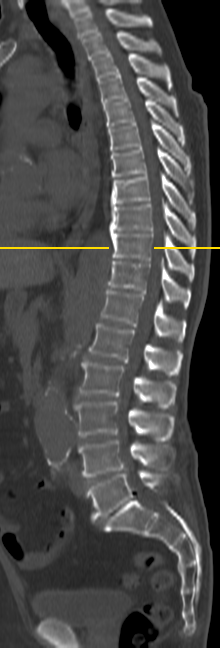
Sagittal CT along the spine; the yellow line, broken over the vertebra, marks the level of the next picture.
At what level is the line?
The line crosses the T10 vertebral body.
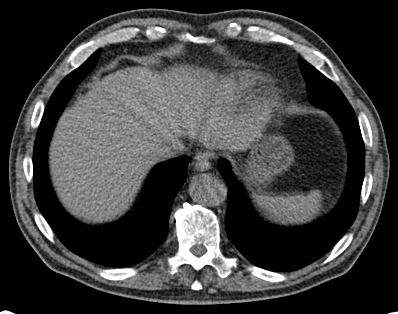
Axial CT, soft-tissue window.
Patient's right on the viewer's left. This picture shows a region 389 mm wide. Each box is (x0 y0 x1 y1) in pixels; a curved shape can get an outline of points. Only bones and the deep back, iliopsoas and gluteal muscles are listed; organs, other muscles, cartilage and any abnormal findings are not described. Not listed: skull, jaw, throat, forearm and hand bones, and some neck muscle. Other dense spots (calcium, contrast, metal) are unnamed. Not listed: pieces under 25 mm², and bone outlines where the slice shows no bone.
| Structure | Location |
|---|---|
| part of T9 | (191 281 201 289) |
| T10 | (168 204 233 277) |
| left rib 6 | (303 51 338 81) |
| left rib 7 | (359 114 371 145) |
| left rib 8 | (361 176 371 204) |
| left rib 9 | (322 234 351 264) |
| left rib 10 | (248 267 283 281) |
| right rib 6 | (67 45 84 71) |
| right rib 7 | (31 102 43 127) |
| right rib 8 | (24 159 32 181) |
| right rib 9 | (36 214 53 242) |
| right rib 10 | (102 268 135 279) |
| left paraspinal muscles | (202 270 257 290) |
| right paraspinal muscles | (139 265 192 287) |